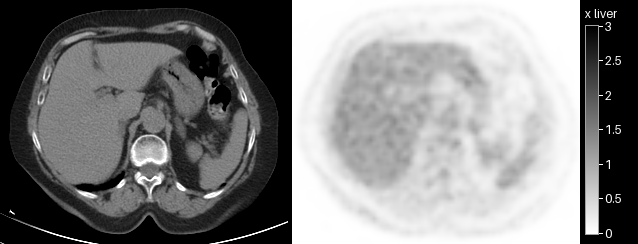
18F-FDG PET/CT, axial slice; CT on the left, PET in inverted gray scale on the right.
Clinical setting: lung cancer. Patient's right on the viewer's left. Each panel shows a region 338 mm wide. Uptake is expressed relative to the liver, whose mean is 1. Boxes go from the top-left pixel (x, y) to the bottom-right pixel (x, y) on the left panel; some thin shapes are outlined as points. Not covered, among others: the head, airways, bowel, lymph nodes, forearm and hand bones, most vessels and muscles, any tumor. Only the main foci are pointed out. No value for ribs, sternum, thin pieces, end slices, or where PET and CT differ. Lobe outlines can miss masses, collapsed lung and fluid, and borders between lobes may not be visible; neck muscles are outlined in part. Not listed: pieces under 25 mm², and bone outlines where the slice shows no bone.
The slice passes through the abdomen.
On this slice:
- Left adrenal: (176, 118) to (185, 138)
- Right adrenal: (121, 122) to (125, 134)
- Liver: (39, 40) to (181, 183); here 1.0 times the whole liver's mean
- Lower lobe of the right lung: (103, 176) to (121, 188) and (81, 186) to (91, 189)
- Spleen: (200, 109) to (246, 189) and (187, 143) to (202, 160); about 0.8 x liver
- Stomach with its contents: (162, 59) to (203, 115); about 0.8 x liver
- Aorta: (142, 108) to (164, 131); about 0.9 x liver
- IVC: (118, 108) to (138, 120)
- Portal or splenic vein: (103, 93) to (112, 98)
- Left paraspinal muscles: (155, 186) to (200, 214); about 0.4 x liver
- Right paraspinal muscles: (99, 186) to (143, 213); about 0.4 x liver
- Vertebrae (parts of two levels): (131, 135) to (166, 161) and (147, 158) to (160, 162) and (135, 161) to (144, 165) and (135, 172) to (139, 177) and (137, 177) to (161, 199)
- Right ribs: (32, 133) to (40, 151) and (116, 180) to (124, 187) and (78, 191) to (96, 198)
- Left ribs: (241, 93) to (247, 103) and (248, 132) to (254, 151) and (176, 183) to (185, 190) and (204, 191) to (221, 198)